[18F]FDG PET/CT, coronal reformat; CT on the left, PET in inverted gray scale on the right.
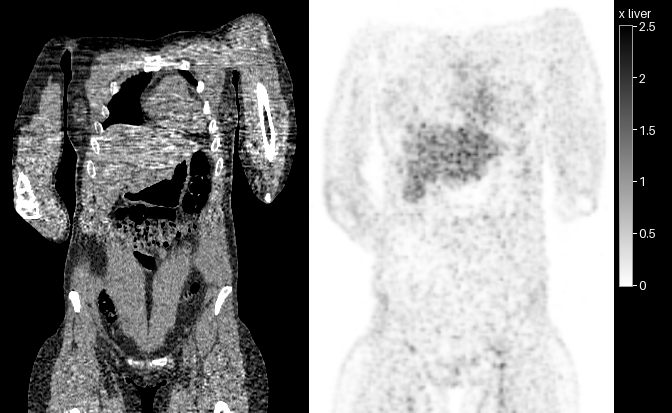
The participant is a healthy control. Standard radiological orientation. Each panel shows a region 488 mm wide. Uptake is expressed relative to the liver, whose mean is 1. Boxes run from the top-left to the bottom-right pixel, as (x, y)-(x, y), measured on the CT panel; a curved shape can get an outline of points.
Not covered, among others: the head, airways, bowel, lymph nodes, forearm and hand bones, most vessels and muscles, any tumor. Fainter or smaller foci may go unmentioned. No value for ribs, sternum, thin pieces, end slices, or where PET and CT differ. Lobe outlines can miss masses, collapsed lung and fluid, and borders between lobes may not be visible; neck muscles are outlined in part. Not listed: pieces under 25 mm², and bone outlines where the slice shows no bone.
The plane lies in the front part of the trunk.
Liver (94, 126)-(197, 216): mean uptake on this slice 0.9 times the whole liver's mean. Right middle lobe (103, 86)-(145, 128): mean uptake 0.2 times the liver's. Left upper lobe: (181, 72)-(196, 85). Right upper lobe: (124, 75)-(150, 85). Stomach, (123, 160)-(189, 207), mean uptake 0.1 times the liver's. The myocardium is at (188, 103)-(206, 129). The right ventricle is at (146, 76)-(194, 132), mean uptake 0.7 times the liver's. Left external iliac or femoral artery at (188, 334)-(194, 359). The left external iliac or femoral vein is at (182, 343)-(189, 359). Left gluteus medius at (225, 315)-(234, 333). The left gluteus minimus is at (220, 302)-(227, 314). Left iliopsoas, (195, 297)-(213, 355), mean uptake 0.2 times the liver's. The right iliopsoas is at (90, 318)-(96, 345). Left ilium, outline (225, 286) (231, 287) (230, 292) (220, 303) (218, 312) (215, 315) (214, 312) (218, 294), mean uptake 0.4 times the liver's. Left pubic bone near the pubic tubercle at (149, 357)-(166, 365). Right ilium (68, 290)-(79, 312): mean uptake 0.6 times the liver's. The right pubic bone near the pubic tubercle is at (129, 360)-(143, 364). Left femur (213, 400)-(229, 412): mean uptake 0.3 times the liver's. Right femur: (70, 407)-(79, 412). Left humerus, (257, 81)-(274, 162) and (265, 193)-(269, 201), mean uptake 0.3 times the liver's. Right humerus (16, 171)-(34, 204): mean uptake 0.3 times the liver's. Sternum at (142, 56)-(161, 71). The right ribs are at (110, 82)-(116, 93) and (102, 107)-(107, 115) and (94, 122)-(100, 131) and (91, 139)-(98, 153) and (87, 160)-(94, 176). Left ribs: (182, 60)-(187, 68) and (197, 82)-(203, 91) and (204, 103)-(208, 112) and (209, 120)-(215, 131) and (211, 136)-(219, 150) and (215, 158)-(222, 173).